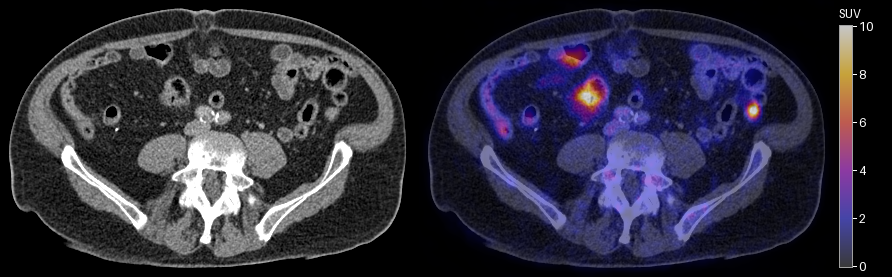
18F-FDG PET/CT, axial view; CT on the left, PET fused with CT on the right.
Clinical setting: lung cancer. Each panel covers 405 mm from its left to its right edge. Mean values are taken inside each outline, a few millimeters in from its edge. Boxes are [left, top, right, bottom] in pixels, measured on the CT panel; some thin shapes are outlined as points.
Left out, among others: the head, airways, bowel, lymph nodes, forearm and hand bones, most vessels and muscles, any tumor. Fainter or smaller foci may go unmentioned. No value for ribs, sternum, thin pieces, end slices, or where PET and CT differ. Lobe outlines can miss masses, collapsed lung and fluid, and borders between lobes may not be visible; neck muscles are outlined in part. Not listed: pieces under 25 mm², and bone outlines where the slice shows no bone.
The slice passes through the pelvis.
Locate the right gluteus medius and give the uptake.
Outline 66,172 73,173 114,202 124,213 125,220 118,220 104,209 95,208 83,200 66,180; SUVmean 0.6.
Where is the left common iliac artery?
At [215, 110, 230, 124].
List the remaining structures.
Right ilium: outline 66,144 71,145 82,166 94,178 145,215 147,221 142,228 135,228 114,201 63,163 62,152; SUVmean 1.2
Left gluteus medius: outline 342,172 347,173 347,181 344,191 333,203 280,231 280,224 289,213; SUVmean 0.7
Left deep back muscles: [215, 215, 254, 254]; SUVmean 0.9
Left common iliac vein: [203, 124, 208, 131]
Left ilium: outline 339,141 344,141 351,152 341,171 318,192 289,211 267,240 260,240 255,226 266,212 313,189 328,171 332,150; SUVmean 1.8
Right common iliac vein: [185, 122, 199, 135]
Right psoas: [142, 135, 185, 172]; SUVmean 1.0
Left psoas: [245, 133, 282, 175]; SUVmean 0.9
Vertebrae (parts of two levels): [177, 142, 251, 189] and outline 197,187 199,187 199,195 205,202 207,217 211,219 208,230 210,240 207,243 200,240 206,226 202,213 194,206 188,206 189,201 192,200 192,192 and [200, 190, 233, 218] and [179, 195, 188, 204]; SUVmean 2.3
Right deep back muscles: [149, 199, 201, 251]; SUVmean 1.0
Right common iliac artery: [195, 105, 214, 123]; SUVmean 2.2
There is also increased uptake at [154, 78, 186, 113], [141, 50, 164, 67], [327, 101, 341, 118] and [81, 125, 87, 133] (brightest of these: peak above SUV 10, the top of the scale), outside the named organs.